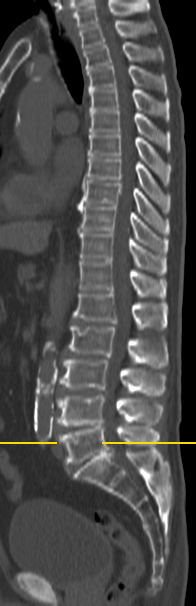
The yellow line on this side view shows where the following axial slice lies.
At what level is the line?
The line runs through the body of L5.
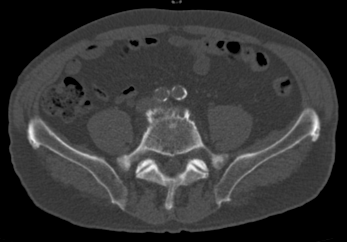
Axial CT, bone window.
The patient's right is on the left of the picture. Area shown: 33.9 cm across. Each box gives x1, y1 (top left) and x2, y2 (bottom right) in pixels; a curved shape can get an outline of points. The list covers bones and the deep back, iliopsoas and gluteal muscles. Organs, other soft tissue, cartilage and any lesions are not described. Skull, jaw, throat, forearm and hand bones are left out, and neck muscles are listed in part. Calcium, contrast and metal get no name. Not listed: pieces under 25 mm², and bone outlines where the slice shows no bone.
L5 vertebra at x1=126 y1=108 x2=203 y2=159 and outline 152,164 170,179 177,179 189,164 205,173 205,178 189,184 175,184 172,204 167,209 169,187 138,176. Left ilium: outline 306,107 313,108 319,117 319,136 314,141 307,136 293,147 258,164 234,185 229,200 218,207 213,188 233,160 240,154 254,153 274,144 294,126. Right ilium: outline 41,121 70,147 105,160 126,188 123,209 112,203 106,188 88,170 48,147 33,147 29,143 27,126. Sacrum: x1=210 y1=154 x2=226 y2=169 and x1=117 y1=156 x2=129 y2=170 and x1=201 y1=160 x2=205 y2=167. The left deep back muscles are at x1=180 y1=185 x2=211 y2=220. The right deep back muscles are at x1=130 y1=182 x2=165 y2=221. The left gluteus medius is at outline 301,142 306,142 309,150 296,170 269,186 237,192 238,185 246,177. The right gluteus medius is at x1=38 y1=151 x2=103 y2=196. Left psoas: x1=207 y1=107 x2=249 y2=147. Left iliacus at x1=244 y1=128 x2=285 y2=150. Right psoas: x1=89 y1=110 x2=131 y2=150. The right iliacus is at x1=76 y1=145 x2=85 y2=149.